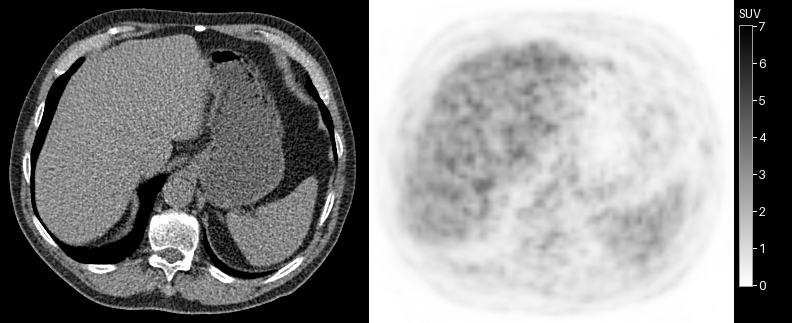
[18F]FDG PET/CT, transverse slice; left: CT; right: PET, darker meaning more uptake.
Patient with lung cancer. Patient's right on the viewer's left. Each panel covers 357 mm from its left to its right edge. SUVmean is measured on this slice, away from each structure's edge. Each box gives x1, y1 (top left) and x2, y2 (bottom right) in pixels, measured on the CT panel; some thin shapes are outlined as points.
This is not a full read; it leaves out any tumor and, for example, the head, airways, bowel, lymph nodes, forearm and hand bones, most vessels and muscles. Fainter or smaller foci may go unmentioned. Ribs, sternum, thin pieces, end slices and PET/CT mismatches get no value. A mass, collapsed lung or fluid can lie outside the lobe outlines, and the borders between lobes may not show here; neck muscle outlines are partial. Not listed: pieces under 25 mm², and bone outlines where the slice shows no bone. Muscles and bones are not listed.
Lower chest and upper abdomen.
| Structure | Location | Uptake |
|---|---|---|
| liver | x1=36 y1=35 x2=210 y2=243 | SUVmean 2.4 |
| left lower lobe | outline 205,239 213,255 230,269 243,273 266,274 256,275 255,277 240,277 222,271 208,254 205,248 and x1=316 y1=96 x2=335 y2=155 | - |
| right lower lobe | outline 160,176 162,184 153,199 141,240 126,257 118,261 85,263 71,257 60,246 57,241 70,249 93,252 126,238 136,226 142,204 140,188 and outline 79,59 81,63 65,82 56,102 31,178 31,153 48,93 54,82 69,72 | SUVmean 0.6 |
| left upper lobe | x1=307 y1=79 x2=316 y2=95 | - |
| spleen | x1=227 y1=176 x2=316 y2=264 | SUVmean 1.9 |
| stomach | x1=190 y1=50 x2=284 y2=207 | SUVmean 0.8 |
| aorta | x1=162 y1=178 x2=193 y2=207 | SUVmean 1.8 |
| inferior vena cava | x1=140 y1=152 x2=161 y2=167 | SUVmean 2.6 |